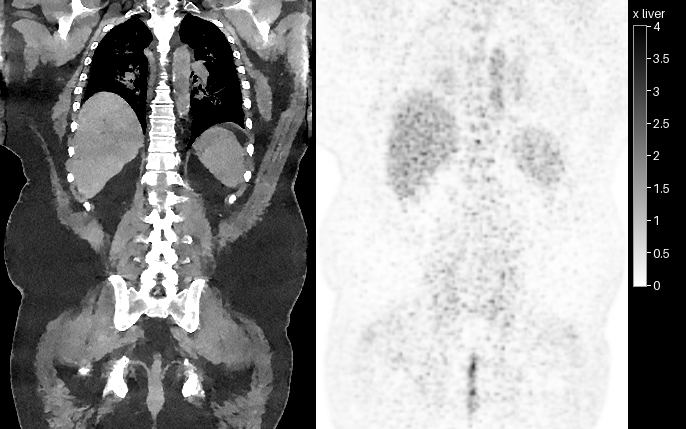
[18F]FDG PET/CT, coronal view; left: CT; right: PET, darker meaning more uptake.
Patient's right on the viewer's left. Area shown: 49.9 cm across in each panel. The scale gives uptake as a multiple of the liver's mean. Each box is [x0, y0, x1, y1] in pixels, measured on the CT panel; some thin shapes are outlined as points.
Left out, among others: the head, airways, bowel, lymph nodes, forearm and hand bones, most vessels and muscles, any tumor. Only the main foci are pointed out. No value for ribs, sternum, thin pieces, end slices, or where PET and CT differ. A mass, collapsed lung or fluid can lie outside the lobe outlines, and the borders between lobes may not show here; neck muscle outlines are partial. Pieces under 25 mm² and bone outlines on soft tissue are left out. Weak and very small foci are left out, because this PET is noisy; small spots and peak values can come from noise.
The plane lies in the back part of the trunk.
| Structure | Location | Uptake |
|---|---|---|
| liver | [74, 91, 142, 197] | mean uptake on this slice 1.1 times the whole liver's mean |
| lower lobe of the left lung | [187, 65, 242, 147] | about 0.2 x liver |
| lower lobe of the right lung | [84, 55, 146, 130] | about 0.3 x liver |
| upper lobe of the left lung | [180, 13, 234, 68] | about 0.2 x liver |
| upper lobe of the right lung | [93, 15, 151, 59] | about 0.3 x liver |
| spleen | [196, 126, 243, 185] | about 0.8 x liver |
| aorta | [172, 45, 190, 114] | about 1.0 x liver |
| pulmonary artery | [192, 63, 198, 68] | - |
| left paraspinal muscles | [178, 235, 201, 277] | about 0.7 x liver |
| right paraspinal muscles | [122, 264, 140, 278] | - |
| left gluteus maximus | outline 242,318 251,321 259,331 268,353 269,365 267,388 262,409 251,428 235,428 235,425 221,412 225,405 245,396 253,384 255,370 254,345 250,330 243,323 | about 0.3 x liver |
| right gluteus maximus | [38, 309, 78, 428] | about 0.3 x liver |
| left gluteus medius | [200, 286, 253, 362] | about 0.3 x liver |
| right gluteus medius | [56, 280, 114, 360] | about 0.3 x liver |
| right psoas muscle | [138, 205, 140, 210] | - |
| left iliac bone | [182, 278, 204, 330] | about 0.5 x liver |
| left ischium | [182, 371, 203, 395] | about 0.3 x liver |
| left pelvic bone | [184, 359, 188, 364] | - |
| right iliac bone | [108, 274, 130, 329] | about 0.6 x liver |
| right pelvic bone | [105, 356, 127, 397] | about 0.3 x liver |
| sacrum | [126, 286, 186, 325] | about 0.6 x liver |
| right femur | [80, 368, 86, 373] | - |
| left scapula | outline 239,0 249,0 249,8 256,20 265,21 268,24 267,42 262,37 257,24 247,10 229,7 | about 0.3 x liver |
| right scapula | outline 71,0 80,0 86,8 95,9 85,10 77,14 72,19 63,39 58,34 58,19 62,16 65,19 68,18 72,13 | about 0.3 x liver |
| vertebrae (parts of 17 levels) | [147, 0, 185, 19] and [154, 19, 173, 33] and [156, 34, 170, 47] and [158, 48, 168, 59] and [161, 61, 165, 64] and [161, 71, 165, 73] and [158, 75, 167, 87] and [152, 89, 171, 102] and [149, 104, 174, 118] and [149, 120, 174, 134] and [147, 135, 174, 150] and [146, 154, 174, 168] and [145, 170, 156, 183] and [168, 173, 174, 183] and [149, 191, 155, 203] and [166, 191, 185, 203] and [143, 208, 183, 239] and outline 152,230 153,230 153,243 154,244 158,244 160,242 160,240 162,240 169,248 172,249 171,258 169,260 166,259 162,250 156,256 156,258 151,259 151,255 149,254 149,251 152,249 152,241 150,239 148,240 136,240 135,239 136,236 140,234 141,237 144,240 146,240 149,237 149,233 and [171, 230, 174, 240] and [182, 235, 191, 243] and [172, 249, 177, 263] and [145, 253, 150, 263] and [185, 258, 188, 262] and [145, 261, 173, 280] and outline 174,270 174,273 177,275 177,280 176,283 173,283 172,284 173,285 173,288 168,289 166,288 165,285 161,283 161,281 165,280 166,283 169,283 175,275 174,274 and [140, 271, 154, 288] | about 0.6 x liver |
| right ribs | [126, 9, 141, 15] and [147, 19, 151, 27] and [103, 24, 111, 30] and [91, 43, 96, 49] and [84, 58, 90, 65] and [80, 74, 85, 80] and [74, 88, 81, 93] and [73, 103, 79, 110] and [71, 123, 76, 130] and [68, 148, 73, 155] and [68, 174, 72, 182] and [84, 203, 89, 210] | - |
| left ribs | [185, 3, 199, 12] and [174, 18, 179, 25] and [212, 20, 221, 25] and [228, 36, 234, 43] and [233, 51, 238, 58] and [238, 66, 243, 73] and [242, 81, 248, 88] and [244, 99, 249, 107] and [246, 119, 250, 129] and [247, 145, 252, 155] and [175, 154, 179, 163] and [244, 171, 249, 180] and [175, 174, 182, 185] and [229, 194, 234, 202] | - |
There is also increased uptake at [154, 363, 158, 375] and [154, 390, 157, 394] (brightest of these: up to 3.2 x liver), outside the named organs.